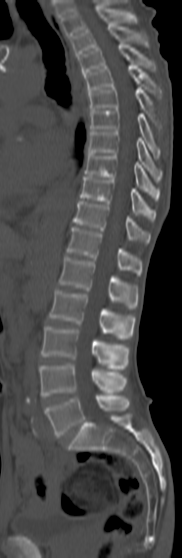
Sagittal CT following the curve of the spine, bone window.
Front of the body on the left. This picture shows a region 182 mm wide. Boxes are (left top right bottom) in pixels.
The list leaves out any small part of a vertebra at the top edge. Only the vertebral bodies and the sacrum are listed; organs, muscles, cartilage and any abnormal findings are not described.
Vertebral levels from the top down:
- T1: (54 0 74 14) (only partly shown)
- T2: (62 15 83 33)
- T3: (71 33 94 52)
- T4: (80 50 103 71)
- T5: (86 69 112 89)
- T6: (90 90 116 108)
- T7: (91 111 118 128)
- T8: (89 132 118 152)
- T9: (87 156 116 176)
- T10: (83 177 113 200)
- T11: (76 204 108 227)
- T12: (69 231 100 257)
- L1: (61 261 94 287)
- L2: (51 291 86 320)
- L3: (42 327 77 356)
- L4: (41 364 74 395)
- L5: (47 399 82 434)
- Sacrum and coccyx: (68 414 164 548)